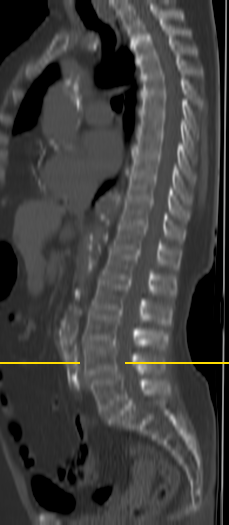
Sagittal CT along the spine; the yellow line, broken over the vertebra, marks the level of the next picture.
The line crosses the L4 vertebral body.
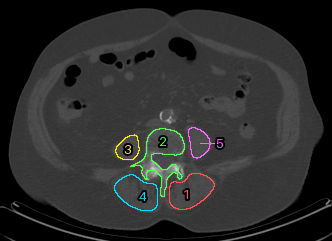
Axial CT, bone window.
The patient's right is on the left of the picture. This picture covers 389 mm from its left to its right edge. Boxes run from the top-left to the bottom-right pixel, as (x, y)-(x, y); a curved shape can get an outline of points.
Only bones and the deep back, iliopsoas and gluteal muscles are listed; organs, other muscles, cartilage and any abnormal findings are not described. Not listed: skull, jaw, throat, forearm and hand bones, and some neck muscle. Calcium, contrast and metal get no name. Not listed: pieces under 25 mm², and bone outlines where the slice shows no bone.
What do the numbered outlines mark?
1: left deep back muscles
2: L4 vertebra
3: right psoas
4: right deep back muscles
5: left psoas
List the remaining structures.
Part of L3: (149, 171)-(157, 178)
Part of L5: (176, 164)-(183, 175)